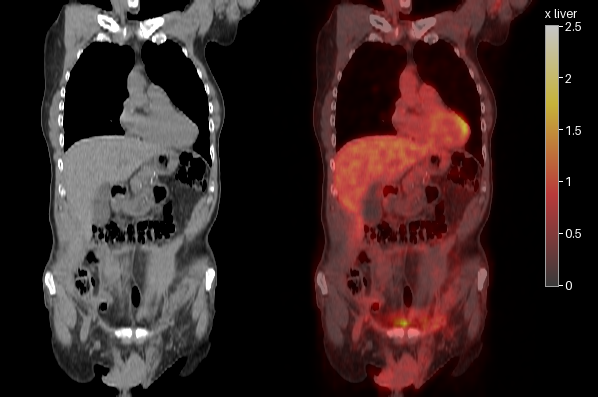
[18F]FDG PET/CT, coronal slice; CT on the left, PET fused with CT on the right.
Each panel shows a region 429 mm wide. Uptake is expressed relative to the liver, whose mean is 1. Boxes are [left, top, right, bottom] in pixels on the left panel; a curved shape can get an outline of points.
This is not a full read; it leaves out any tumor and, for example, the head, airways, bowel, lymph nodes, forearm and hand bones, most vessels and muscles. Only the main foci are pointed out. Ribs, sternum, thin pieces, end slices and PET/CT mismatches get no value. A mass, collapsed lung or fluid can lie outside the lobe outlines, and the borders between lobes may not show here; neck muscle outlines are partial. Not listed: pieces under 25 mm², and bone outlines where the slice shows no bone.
The plane lies in the front part of the trunk.
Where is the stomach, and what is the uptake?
At [130, 184, 167, 215] and [150, 150, 179, 174]; mean uptake 0.6 times the liver's.
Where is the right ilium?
At [45, 272, 55, 293].
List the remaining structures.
Aorta: [127, 66, 145, 105]; mean uptake 0.8 times the liver's
Left ilium: [206, 269, 214, 290]
Right external iliac or femoral artery: [81, 319, 89, 340]
Liver: [64, 134, 164, 240]; here 1.0 times the whole liver's mean
Myocardium: [160, 113, 198, 146]
Left ribs: [183, 50, 186, 55] and [197, 69, 200, 77] and [204, 84, 208, 93] and [209, 103, 211, 112] and [209, 122, 213, 130] and [210, 147, 214, 162]
Right iliopsoas: [59, 294, 76, 327]
Sternum: [139, 31, 142, 37]
Left clavicle: [140, 19, 162, 37]; mean uptake 0.3 times the liver's
Right upper lobe: [64, 44, 133, 112]; mean uptake 0.1 times the liver's
Pancreas: [130, 166, 155, 190]; mean uptake 0.7 times the liver's
Right ribs: [78, 50, 81, 58] and [66, 72, 69, 80] and [61, 88, 64, 96] and [59, 103, 63, 108] and [59, 116, 62, 127] and [60, 134, 63, 146] and [58, 159, 62, 171] and [59, 184, 62, 193]
Left iliopsoas: [193, 294, 200, 315]
Left upper lobe: outline 166,41 170,41 171,44 177,44 180,47 181,52 194,66 197,77 202,81 208,109 207,124 210,162 202,152 197,152 194,149 194,144 197,143 198,134 200,133 200,128 195,119 187,115 179,105 176,105 174,100 168,96 165,88 161,87 160,83 152,80 146,71 147,66 141,55 144,44 156,44 159,47 160,44 165,44; mean uptake 0.2 times the liver's
Left pubic bone near the pubic tubercle: [136, 328, 147, 337]
Right ventricle: [136, 97, 173, 146]; mean uptake 0.8 times the liver's
Right atrium: [119, 100, 138, 133]; mean uptake 0.7 times the liver's
Pulmonary artery: [146, 84, 165, 96]; mean uptake 0.8 times the liver's
Gallbladder: [93, 184, 109, 224]; mean uptake 0.3 times the liver's
Left ventricle: [170, 119, 194, 143]; mean uptake 1.0 times the liver's
Right pubic bone near the pubic tubercle: [116, 328, 131, 337]
Right clavicle: [97, 16, 118, 30]
Right middle lobe: [64, 100, 123, 140]; mean uptake 0.1 times the liver's
Right lower lobe: [64, 141, 72, 149]